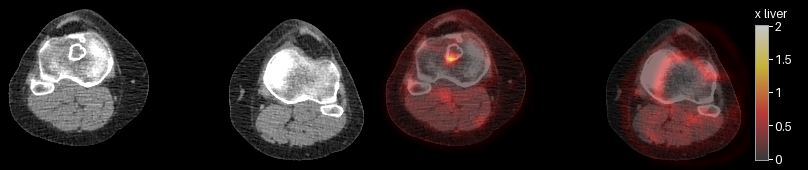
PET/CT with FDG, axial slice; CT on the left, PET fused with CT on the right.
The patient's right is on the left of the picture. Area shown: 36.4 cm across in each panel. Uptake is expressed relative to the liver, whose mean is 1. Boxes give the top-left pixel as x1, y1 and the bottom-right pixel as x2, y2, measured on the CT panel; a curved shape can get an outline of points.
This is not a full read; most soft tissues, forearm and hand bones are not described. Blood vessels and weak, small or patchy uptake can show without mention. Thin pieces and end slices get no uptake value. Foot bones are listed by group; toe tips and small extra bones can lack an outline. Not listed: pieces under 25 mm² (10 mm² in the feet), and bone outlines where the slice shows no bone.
At or near the knees.
| Structure | Location | Uptake |
|---|---|---|
| left fibula | x1=320 y1=101 x2=342 y2=116 | mean uptake 0.3 times the liver's |
| right fibula | x1=30 y1=76 x2=54 y2=95 | mean uptake 0.2 times the liver's |
| left tibia | x1=264 y1=49 x2=339 y2=104 | mean uptake 0.2 times the liver's |
| right tibia | x1=39 y1=33 x2=112 y2=86 | mean uptake 0.1 times the liver's outside the focus |
A focus of increased uptake lies in the right tibia, at x1=69 y1=53 x2=78 y2=62; peak uptake 1.3 times the liver's mean. Blood vessels and other physiologic uptake can look like this, as can disease.